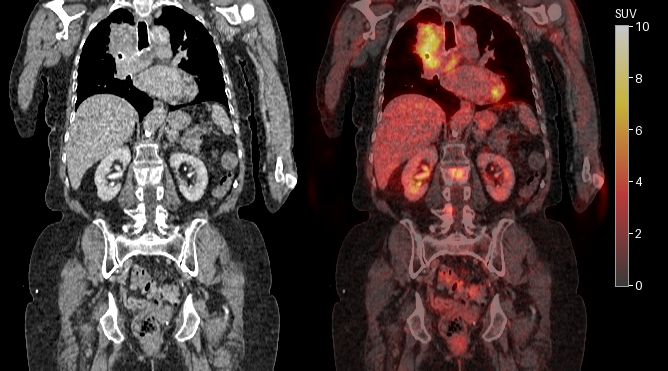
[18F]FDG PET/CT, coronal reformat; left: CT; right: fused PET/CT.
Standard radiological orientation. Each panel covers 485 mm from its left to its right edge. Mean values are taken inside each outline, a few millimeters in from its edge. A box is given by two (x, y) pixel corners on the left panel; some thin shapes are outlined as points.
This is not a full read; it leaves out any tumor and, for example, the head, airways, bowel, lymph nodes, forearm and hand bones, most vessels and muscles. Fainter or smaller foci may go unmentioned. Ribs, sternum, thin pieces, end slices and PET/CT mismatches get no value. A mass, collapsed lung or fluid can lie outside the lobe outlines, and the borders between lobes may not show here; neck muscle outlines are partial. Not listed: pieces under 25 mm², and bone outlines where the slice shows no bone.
The plane lies in the middle of the trunk.
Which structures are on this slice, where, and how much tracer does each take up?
On this slice:
- Left adrenal gland: (163, 141)-(170, 149)
- Right adrenal gland: (126, 133)-(131, 143)
- Left kidney: (169, 152)-(207, 201); SUVmean 2.8
- Right kidney: (94, 146)-(130, 199) and (112, 172)-(121, 177); SUVmean 3.3
- Liver: (66, 94)-(137, 188); SUVmean 2.9
- Left lower lobe: (192, 81)-(226, 106) and (169, 105)-(182, 110); SUVmean 0.7
- Right lower lobe: (76, 67)-(151, 119); SUVmean 0.8
- Right middle lobe: (98, 66)-(114, 74)
- Left upper lobe: (154, 6)-(223, 89); SUVmean 0.6
- Right upper lobe: outline (116, 9) (125, 9) (130, 13) (132, 20) (131, 18) (120, 18) (112, 21) (104, 30) (101, 37) (101, 53) (111, 65) (98, 66) (97, 68) (95, 66) (79, 66) (80, 54) (91, 30) (99, 22) (109, 17); SUVmean 0.6
- Pancreas: (168, 131)-(177, 141)
- Spleen: (206, 105)-(231, 132)
- Stomach: (168, 111)-(189, 128); SUVmean 3.0
- Myocardium: (178, 77)-(198, 100); SUVmean 5.2
- Left atrium: (140, 66)-(182, 96); SUVmean 2.2
- Aorta: (143, 109)-(165, 134) and (150, 26)-(168, 42); SUVmean 2.3
- Portal and splenic vein: (168, 131)-(172, 134)
- Pulmonary artery: (124, 60)-(149, 72) and (157, 47)-(170, 59); SUVmean 1.6 outside the focus
- Left gluteus maximus: (224, 266)-(242, 314) and (215, 320)-(238, 370); SUVmean 0.7
- Right gluteus maximus: (59, 259)-(85, 370); SUVmean 0.6
- Left gluteus medius: (197, 225)-(226, 286); SUVmean 0.8
- Right gluteus medius: (79, 223)-(101, 276); SUVmean 0.7
- Left psoas: (164, 167)-(177, 209); SUVmean 0.7
- Right psoas: (119, 167)-(131, 205); SUVmean 0.8
- Left ilium: (180, 217)-(205, 276); SUVmean 1.1
- Left hip bone: (175, 294)-(198, 342); SUVmean 0.9
- Right ilium: outline (93, 219) (102, 219) (104, 226) (113, 236) (114, 259) (118, 267) (106, 278) (102, 273) (105, 240); SUVmean 1.0
- Right hip bone: (100, 292)-(123, 344); SUVmean 0.9
- Sacrum: (114, 234)-(184, 265); SUVmean 1.3
- Left humerus: (240, 4)-(253, 20) and (275, 156)-(284, 183); SUVmean 0.6
- Left scapula: (210, 2)-(240, 23); SUVmean 1.2
- Right scapula: outline (54, 0) (62, 0) (61, 6) (66, 15) (76, 15) (81, 9) (85, 9) (81, 16) (77, 16) (67, 24) (66, 38) (57, 38) (56, 36) (57, 32) (61, 31) (63, 24) (58, 15) (48, 6) (49, 2); SUVmean 1.1
- Vertebrae (parts of six levels): (133, 0)-(151, 16) and (134, 144)-(161, 162) and (134, 167)-(162, 184) and (136, 187)-(142, 199) and (156, 187)-(162, 198) and (124, 204)-(144, 218) and (155, 204)-(167, 216) and (123, 217)-(144, 233) and (155, 217)-(178, 235) and (140, 232)-(158, 239); SUVmean 1.3 away from the foci
- Right ribs: (110, 0)-(129, 10) and (89, 22)-(95, 29) and (79, 39)-(84, 48) and (75, 56)-(78, 65) and (73, 71)-(76, 78) and (73, 82)-(76, 91) and (72, 96)-(76, 104) and (70, 112)-(74, 121) and (65, 131)-(67, 140) and (62, 154)-(64, 162) and (65, 178)-(67, 184)
- Left ribs: (152, 0)-(181, 8) and (195, 17)-(203, 23) and (209, 32)-(213, 38) and (215, 45)-(219, 53) and (219, 60)-(223, 66) and (223, 75)-(228, 83) and (225, 88)-(229, 96) and (229, 105)-(232, 113) and (234, 124)-(237, 132) and (239, 150)-(241, 156) and (233, 180)-(236, 186)
On PET there is increased uptake at (191, 189)-(193, 192) and (198, 172)-(200, 177), in or next to the left kidney (highest among them: peak SUV 4.7 in this picture). On PET there is increased uptake at (101, 167)-(122, 194) and (107, 161)-(109, 164), in or next to the right kidney (highest among them: peak SUV 5.8 in this picture).
An area of increased uptake lies in the chest, right of the midline, next to the pulmonary artery and the right upper lobe, covering (106, 22)-(137, 68); peak SUV 8.7 in this picture. Focal uptake at the edge of the pulmonary artery, at (139, 52)-(150, 66): peak SUV 6.3 in this picture. A focus of increased uptake lies in the spine, at (144, 169)-(155, 179); peak SUV 5.9 in this picture. There is a focus of increased uptake at the edge of the spine (peak SUV 4.2 in this picture), at (142, 208)-(144, 211).
There is also increased uptake at (138, 277)-(142, 280), (151, 281)-(154, 284) and (163, 290)-(166, 293) (highest among them: peak SUV 4.6 in this picture), outside the named organs.